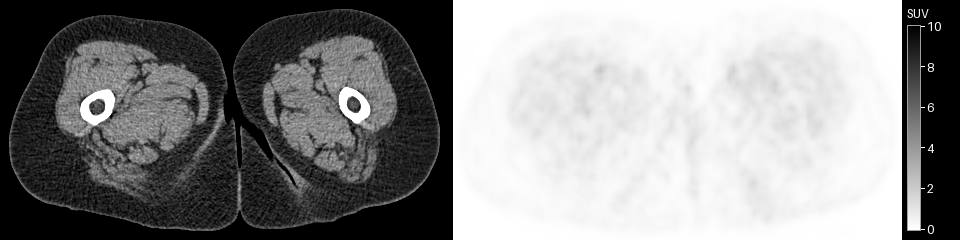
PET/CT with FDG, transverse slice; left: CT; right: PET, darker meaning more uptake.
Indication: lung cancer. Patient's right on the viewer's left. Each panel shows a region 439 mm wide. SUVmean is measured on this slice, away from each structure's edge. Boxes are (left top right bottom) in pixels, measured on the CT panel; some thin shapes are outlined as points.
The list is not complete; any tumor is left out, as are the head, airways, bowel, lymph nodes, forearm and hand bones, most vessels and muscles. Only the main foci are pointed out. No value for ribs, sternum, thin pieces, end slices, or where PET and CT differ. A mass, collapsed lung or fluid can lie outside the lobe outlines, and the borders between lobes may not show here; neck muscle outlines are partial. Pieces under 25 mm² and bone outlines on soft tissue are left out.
Level of the upper thighs, below the pelvic bones.
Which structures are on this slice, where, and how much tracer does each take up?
| Structure | Location | Uptake |
|---|---|---|
| left gluteus maximus | (356 154 367 172) | - |
| right gluteus maximus | (90 147 142 186) | mean SUV 0.6 |
| left femur | (339 87 369 122) | mean SUV 0.9 |
| right femur | (80 89 114 124) | mean SUV 1.0 |